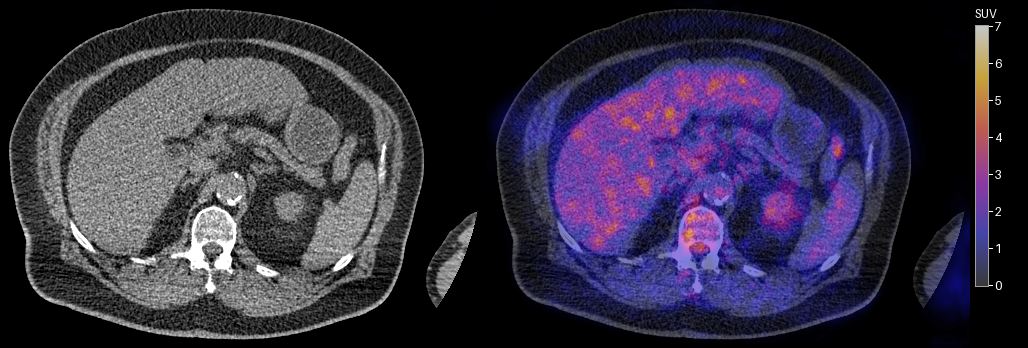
PET/CT with FDG, axial slice; CT on the left, PET fused with CT on the right.
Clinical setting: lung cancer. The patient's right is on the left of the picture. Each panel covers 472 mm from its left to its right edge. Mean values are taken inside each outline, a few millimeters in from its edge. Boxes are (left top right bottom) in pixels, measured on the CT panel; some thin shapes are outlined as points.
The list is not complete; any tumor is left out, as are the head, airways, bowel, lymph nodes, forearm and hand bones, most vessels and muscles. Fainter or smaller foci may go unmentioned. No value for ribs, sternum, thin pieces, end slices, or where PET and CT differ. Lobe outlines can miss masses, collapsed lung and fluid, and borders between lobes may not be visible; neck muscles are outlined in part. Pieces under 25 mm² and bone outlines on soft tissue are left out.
Abdomen.
Left adrenal gland: (251 164 274 174). Right adrenal gland at (180 175 199 189). Left kidney, (274 192 307 222), SUVmean 2.9, above the liver. Liver (66 57 307 254): SUVmean 2.5. Pancreas outline 245,124 281,141 300,164 318,167 324,185 311,185 289,169 267,146 248,140 232,140 229,137 232,127: SUVmean 1.6, below the liver. The spleen is at (302 161 376 268), SUVmean 1.7, below the liver. Stomach, (259 103 341 163), SUVmean 1.1; in or next to it: peak SUV 4.0 in this picture. The aorta is at (215 174 245 202), SUVmean 2.0, below the liver. Inferior vena cava, (188 155 216 174), SUVmean 2.5, similar to the liver. Portal and splenic vein: (197 140 218 153) and (252 147 271 160). The left deep back muscles are at (220 266 304 313), SUVmean 1.2. Right deep back muscles (123 263 204 305): SUVmean 1.2. The vertebrae (parts of two levels) are at (171 206 234 273) and (197 260 207 266) and (215 260 222 268) and (206 278 214 290), SUVmean 2.9. The right ribs are at (71 220 93 250) and (131 257 153 263). Left ribs: (334 254 351 270) and (255 266 278 276).